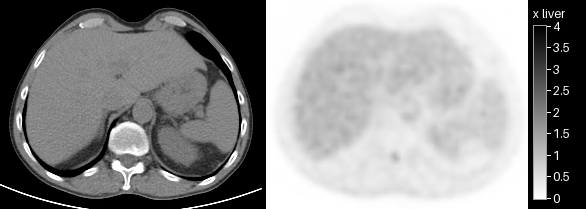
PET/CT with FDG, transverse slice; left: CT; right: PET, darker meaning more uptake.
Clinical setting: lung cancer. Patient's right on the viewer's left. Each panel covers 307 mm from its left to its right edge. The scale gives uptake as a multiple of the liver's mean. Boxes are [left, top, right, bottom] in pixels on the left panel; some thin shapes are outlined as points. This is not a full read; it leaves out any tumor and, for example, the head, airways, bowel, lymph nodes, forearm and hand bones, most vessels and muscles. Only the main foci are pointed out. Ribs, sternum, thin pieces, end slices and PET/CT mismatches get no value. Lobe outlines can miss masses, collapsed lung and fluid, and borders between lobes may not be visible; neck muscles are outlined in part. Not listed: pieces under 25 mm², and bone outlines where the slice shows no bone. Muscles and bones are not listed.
Lower chest and upper abdomen.
Right adrenal gland: [99, 112, 107, 135]. Left kidney at [159, 127, 195, 163]. Liver, [27, 29, 201, 162], here 1.0 times the whole liver's mean. The left lower lobe is at outline 199,45 203,45 211,52 216,50 230,72 236,97 226,73 212,58 206,56 196,47. The right lower lobe is at outline 104,148 103,153 95,162 75,175 65,176 55,174 39,161 39,159 46,166 56,171 75,171 93,162 103,152. Left upper lobe at [187, 32, 214, 51]. Spleen, [179, 81, 237, 150], mean uptake 0.7 times the liver's. Stomach, [154, 70, 207, 115], mean uptake 0.9 times the liver's. Aorta [132, 100, 153, 122]: mean uptake 0.8 times the liver's. Inferior vena cava, [103, 95, 121, 110], mean uptake 0.7 times the liver's.